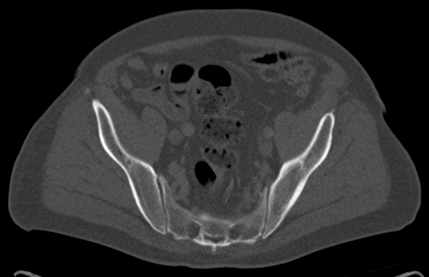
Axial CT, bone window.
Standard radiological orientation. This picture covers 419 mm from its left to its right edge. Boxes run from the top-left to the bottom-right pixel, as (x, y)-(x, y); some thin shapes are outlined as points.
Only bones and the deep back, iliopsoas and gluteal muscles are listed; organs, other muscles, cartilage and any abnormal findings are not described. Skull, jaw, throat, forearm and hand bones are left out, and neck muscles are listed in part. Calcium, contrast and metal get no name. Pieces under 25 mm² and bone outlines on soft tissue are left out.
Pelvic level.
Anatomy:
- Left ilium: outline (330, 111) (334, 114) (334, 125) (328, 153) (311, 172) (280, 224) (265, 236) (270, 186) (285, 160) (309, 144) (319, 119)
- Right ilium: outline (93, 99) (109, 112) (124, 147) (149, 163) (157, 174) (164, 214) (164, 227) (160, 230) (153, 228) (144, 218) (133, 198) (124, 169) (102, 145) (98, 120) (91, 105)
- Sacrum: outline (161, 177) (171, 189) (176, 205) (188, 213) (204, 213) (224, 220) (251, 216) (266, 189) (263, 236) (258, 236) (252, 244) (232, 242) (213, 252) (209, 245) (193, 241) (199, 235) (199, 225) (188, 221) (184, 228) (189, 239) (176, 239) (167, 232)
- Left gluteus maximus: outline (376, 189) (383, 191) (383, 199) (371, 210) (313, 228) (277, 247) (267, 247) (270, 239) (282, 229) (307, 214) (357, 199)
- Right gluteus maximus: outline (50, 182) (64, 191) (103, 203) (151, 226) (172, 243) (172, 248) (158, 247) (120, 228) (58, 210) (45, 196) (45, 188)
- Left gluteus medius: (304, 112)-(383, 205)
- Right gluteus medius: (48, 109)-(130, 204)
- Left gluteus minimus: outline (344, 111) (355, 112) (355, 118) (343, 155) (332, 167) (313, 178) (313, 172) (332, 148) (336, 123)
- Right gluteus minimus: outline (81, 102) (89, 106) (98, 141) (120, 168) (121, 175) (91, 153) (79, 127) (76, 106)
- Left iliopsoas: (273, 91)-(332, 156)
- Right iliopsoas: (98, 91)-(164, 159)